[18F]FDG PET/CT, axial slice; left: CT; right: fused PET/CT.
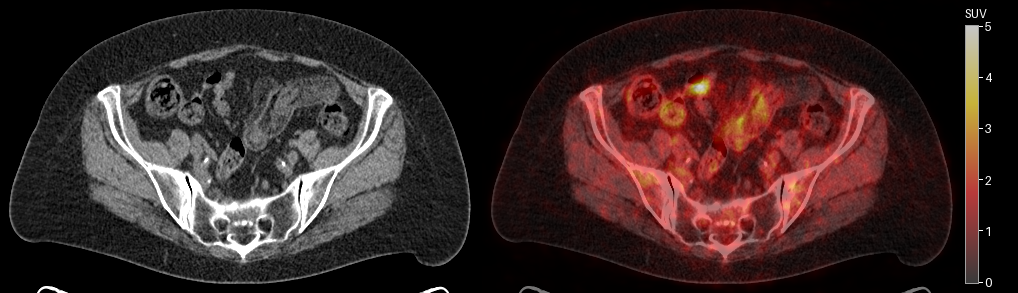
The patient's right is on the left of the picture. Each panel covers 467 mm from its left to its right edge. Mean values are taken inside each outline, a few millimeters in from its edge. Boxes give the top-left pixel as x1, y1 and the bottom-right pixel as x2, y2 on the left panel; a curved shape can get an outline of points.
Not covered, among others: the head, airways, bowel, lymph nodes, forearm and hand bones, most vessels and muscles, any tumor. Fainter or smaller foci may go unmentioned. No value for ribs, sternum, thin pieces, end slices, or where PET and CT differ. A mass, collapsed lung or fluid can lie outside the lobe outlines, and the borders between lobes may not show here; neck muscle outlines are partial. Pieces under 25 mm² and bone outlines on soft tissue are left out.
Pelvic level.
The left iliac artery is at x1=290 y1=139 x2=295 y2=146. Right iliac artery at x1=191 y1=136 x2=201 y2=146. Left iliac vein: x1=287 y1=150 x2=298 y2=165. The right iliac vein is at x1=190 y1=146 x2=203 y2=158. Left deep back muscles at x1=258 y1=246 x2=277 y2=257. Right deep back muscles: x1=208 y1=246 x2=235 y2=258. The left gluteus maximus is at outline 376,190 389,190 392,195 390,205 383,212 317,245 296,246 302,236 339,207, SUVmean 0.7. Right gluteus maximus, outline 91,184 109,187 143,202 181,227 193,249 117,214 91,197 88,191, SUVmean 0.7. Left gluteus medius, x1=330 y1=118 x2=403 y2=201, SUVmean 1.2. Right gluteus medius, x1=81 y1=121 x2=155 y2=198, SUVmean 1.0. Right gluteus minimus at outline 99,107 103,109 107,125 115,140 126,152 127,157 117,152 105,138 99,118. The left iliopsoas is at outline 364,113 363,135 358,145 340,160 318,168 312,158 296,148 296,138 308,130 317,135 319,152 344,144 355,135, SUVmean 1.3. Right iliopsoas, x1=124 y1=115 x2=189 y2=166, SUVmean 1.3. Left ilium, outline 368,89 381,89 392,99 381,118 377,134 335,175 323,206 299,232 302,176 335,166 359,145 367,120, SUVmean 1.7. Right ilium outline 110,86 120,87 124,131 136,152 157,166 183,173 190,192 187,228 182,228 162,205 147,170 114,137 107,110 97,97 97,93: SUVmean 1.7. Sacrum x1=188 y1=178 x2=300 y2=258: SUVmean 1.2.
Further areas of uptake in the abdomen or pelvis: x1=211 y1=83 x2=223 y2=91; peak above SUV 5, the top of the scale.